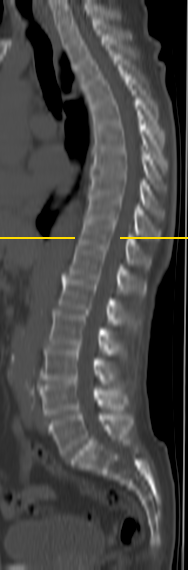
The yellow line on this side view shows where the following axial slice lies.
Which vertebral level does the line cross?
The line crosses the T11 vertebral body.
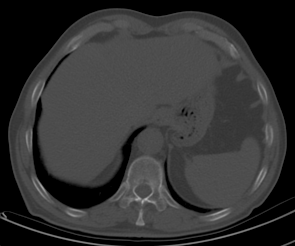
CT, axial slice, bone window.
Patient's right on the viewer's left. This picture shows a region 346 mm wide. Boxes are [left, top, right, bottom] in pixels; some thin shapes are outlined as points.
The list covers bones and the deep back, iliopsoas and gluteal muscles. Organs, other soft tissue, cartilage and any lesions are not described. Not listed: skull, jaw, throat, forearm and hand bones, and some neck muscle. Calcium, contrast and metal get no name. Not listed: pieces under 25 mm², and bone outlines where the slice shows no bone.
Labeled structures:
Part of T10: [136, 210, 143, 225]
T11: [120, 157, 165, 210]
Left rib 7: [257, 83, 267, 102]
Left rib 8: [265, 125, 272, 144]
Left rib 9: [253, 167, 266, 190]
Left rib 10: [203, 209, 229, 220]
Left rib 11: [163, 189, 179, 207]
Right rib 7: [31, 82, 44, 104]
Right rib 8: [26, 130, 31, 151]
Right rib 9: [32, 178, 51, 202]
Right rib 10: [66, 208, 85, 216]
Right rib 11: [110, 184, 124, 200]
Left paraspinal muscles: [146, 210, 192, 228]
Right paraspinal muscles: [91, 206, 136, 224]